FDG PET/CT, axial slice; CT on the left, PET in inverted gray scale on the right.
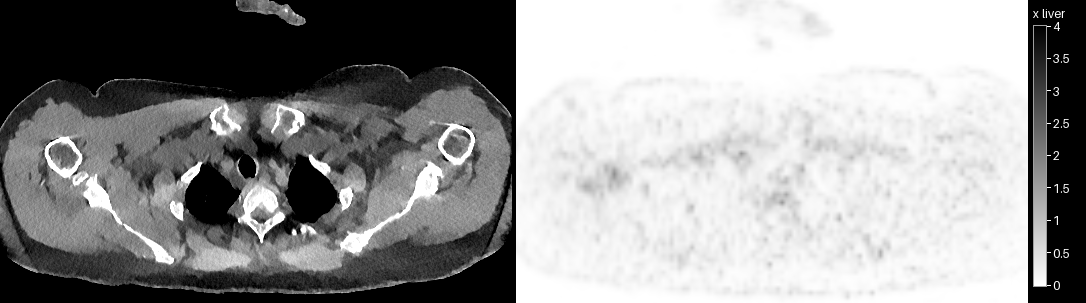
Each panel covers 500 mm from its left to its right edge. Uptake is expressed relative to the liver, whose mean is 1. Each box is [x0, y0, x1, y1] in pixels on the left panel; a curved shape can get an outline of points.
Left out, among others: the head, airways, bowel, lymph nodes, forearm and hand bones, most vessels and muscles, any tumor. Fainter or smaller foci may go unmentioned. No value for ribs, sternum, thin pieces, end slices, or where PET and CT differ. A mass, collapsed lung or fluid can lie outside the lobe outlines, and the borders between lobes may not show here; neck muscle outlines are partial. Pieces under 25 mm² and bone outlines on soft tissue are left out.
The slice passes through the thoracic inlet.
[{"structure": "left upper lobe", "location": "[285, 157, 338, 223]", "uptake": "mean uptake 0.2 times the liver's"}, {"structure": "right upper lobe", "location": "[183, 165, 238, 222]", "uptake": "mean uptake 0.2 times the liver's"}, {"structure": "left deep back muscles", "location": "[268, 229, 297, 257]", "uptake": "mean uptake 0.3 times the liver's"}, {"structure": "right deep back muscles", "location": "[223, 227, 257, 257]", "uptake": "mean uptake 0.3 times the liver's"}, {"structure": "left clavicle", "location": "[272, 105, 301, 133]", "uptake": "mean uptake 0.4 times the liver's"}, {"structure": "right clavicle", "location": "[212, 105, 240, 134]", "uptake": "mean uptake 0.2 times the liver's"}, {"structure": "left humerus", "location": "[439, 123, 475, 164]", "uptake": "mean uptake 0.3 times the liver's"}, {"structure": "right humerus", "location": "[44, 135, 80, 176] and [73, 175, 85, 185]", "uptake": "mean uptake 0.4 times the liver's"}, {"structure": "left scapula", "location": "outline 431,163 441,171 436,175 435,194 416,200 403,217 391,220 376,231 360,250 345,250 342,243 350,235 375,228 407,208 416,180", "uptake": "mean uptake 0.3 times the liver's"}, {"structure": "right scapula", "location": "outline 93,175 95,182 108,195 117,217 133,231 162,247 172,258 171,262 156,259 152,249 139,236 116,222 109,211 90,207 84,192 87,178", "uptake": "mean uptake 0.3 times the liver's"}, {"structure": "vertebrae (parts of two levels)", "location": "[242, 186, 278, 211] and outline 281,214 283,220 266,232 261,243 251,227 239,222 239,218 249,217 256,223 263,224 and [288, 229, 297, 236]", "uptake": "mean uptake 0.8 times the liver's"}, {"structure": "right ribs", "location": "[181, 163, 200, 183] and [171, 201, 182, 219]"}, {"structure": "left ribs", "location": "[309, 155, 329, 174] and [340, 187, 351, 209] and [301, 224, 316, 232]"}]